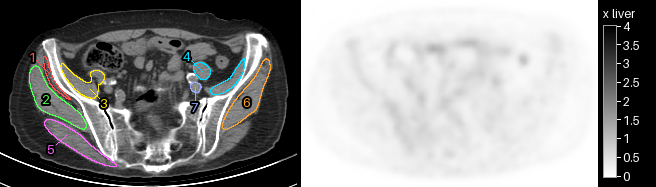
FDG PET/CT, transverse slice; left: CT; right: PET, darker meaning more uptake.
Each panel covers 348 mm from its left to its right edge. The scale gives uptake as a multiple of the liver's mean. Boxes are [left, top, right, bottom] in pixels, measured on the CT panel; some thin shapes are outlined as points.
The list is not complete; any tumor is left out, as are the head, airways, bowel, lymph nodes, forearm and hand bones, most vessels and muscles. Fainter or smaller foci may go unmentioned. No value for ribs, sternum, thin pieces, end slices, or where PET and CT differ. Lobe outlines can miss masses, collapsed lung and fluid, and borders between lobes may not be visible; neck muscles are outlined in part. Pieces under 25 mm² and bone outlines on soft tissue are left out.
The slice passes through the pelvis.
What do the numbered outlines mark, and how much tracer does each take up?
1: right gluteus minimus
2: right gluteus medius, about 0.3 x liver
3: right iliopsoas muscle, about 0.3 x liver
4: left psoas and iliacus, about 0.2 x liver
5: right gluteus maximus, about 0.2 x liver
6: left gluteus medius, about 0.2 x liver
7: left iliac vein
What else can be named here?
Left iliac artery: [187, 74, 196, 82]
Right iliac artery: [106, 79, 114, 84]
Right iliac vein: [104, 85, 112, 92]
Left gluteus maximus: [218, 123, 248, 153]; about 0.2 x liver
Left iliac bone: outline 248,34 262,36 266,45 262,47 261,56 252,73 229,100 221,117 214,149 204,155 199,133 207,100 227,94 240,80 247,59; about 0.3 x liver
Right iliac bone: outline 48,39 53,39 55,43 57,61 67,82 82,96 104,106 103,111 112,130 112,158 103,154 99,148 81,105 56,83 42,44; about 0.6 x liver
Sacrum: [106, 100, 204, 171]; about 0.4 x liver